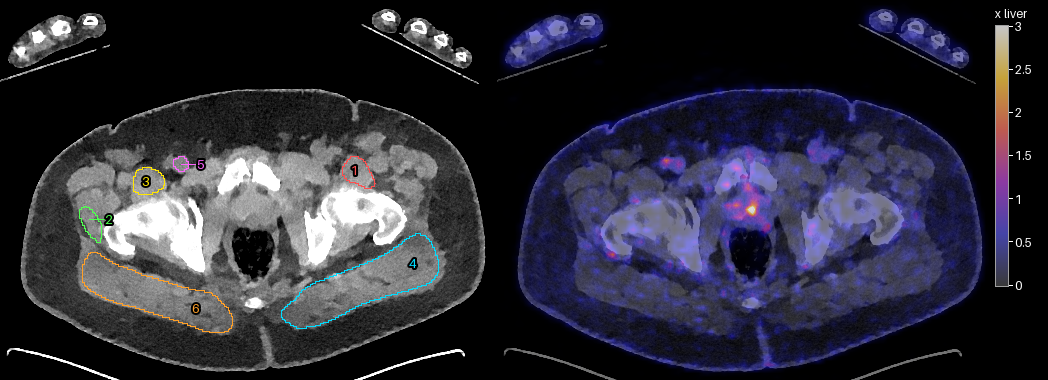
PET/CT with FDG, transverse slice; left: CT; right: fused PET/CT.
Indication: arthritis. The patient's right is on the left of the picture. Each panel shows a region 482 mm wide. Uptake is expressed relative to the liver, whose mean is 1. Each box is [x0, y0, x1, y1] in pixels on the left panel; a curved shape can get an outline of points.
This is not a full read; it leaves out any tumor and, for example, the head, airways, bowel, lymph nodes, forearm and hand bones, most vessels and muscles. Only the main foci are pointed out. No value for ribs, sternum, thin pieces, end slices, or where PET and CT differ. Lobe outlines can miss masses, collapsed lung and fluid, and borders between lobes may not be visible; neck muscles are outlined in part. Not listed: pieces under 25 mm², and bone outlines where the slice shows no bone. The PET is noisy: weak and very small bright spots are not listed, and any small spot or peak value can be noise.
The slice passes through the pelvis.
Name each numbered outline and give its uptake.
1: left iliopsoas, mean uptake 0.2 times the liver's
2: right gluteus medius, mean uptake 0.3 times the liver's
3: right iliopsoas, mean uptake 0.2 times the liver's
4: left gluteus maximus, mean uptake 0.2 times the liver's
5: right femoral vein
6: right gluteus maximus, mean uptake 0.2 times the liver's
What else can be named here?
Right femoral artery: [164, 158, 172, 168]
Left femoral vein: [315, 149, 325, 158]
Left acetabulum and ischium: [305, 212, 335, 263]; mean uptake 0.5 times the liver's
Left pubic bone: [253, 162, 279, 191]; mean uptake 0.5 times the liver's
Right acetabulum and ischium: [171, 205, 204, 271]; mean uptake 0.4 times the liver's
Right pubic bone: [219, 159, 249, 193]; mean uptake 0.7 times the liver's
Coccyx or lowest sacrum: [248, 297, 261, 306]
Left femur: [322, 188, 407, 244]; mean uptake 0.2 times the liver's
Right femur: [104, 198, 189, 254]; mean uptake 0.2 times the liver's
There is also increased uptake at [249, 204, 258, 214] (peak above 3 times the liver's mean, the top of the scale).